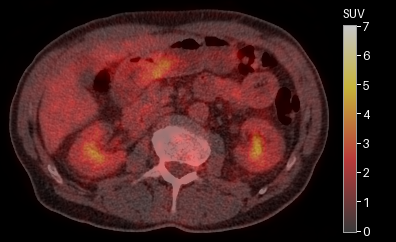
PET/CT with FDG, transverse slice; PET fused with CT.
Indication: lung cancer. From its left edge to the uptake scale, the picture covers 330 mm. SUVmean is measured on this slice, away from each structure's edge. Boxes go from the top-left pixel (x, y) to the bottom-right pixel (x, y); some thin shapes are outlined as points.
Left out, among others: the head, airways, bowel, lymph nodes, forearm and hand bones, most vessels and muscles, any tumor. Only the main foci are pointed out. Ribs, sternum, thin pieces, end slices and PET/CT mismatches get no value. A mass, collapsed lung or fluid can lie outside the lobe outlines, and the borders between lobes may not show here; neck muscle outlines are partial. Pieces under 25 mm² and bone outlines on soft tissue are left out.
The slice passes through the abdomen.
[{"structure": "gallbladder", "location": "(73, 54) to (103, 85)", "uptake": "SUVmean 1.4"}, {"structure": "left kidney", "location": "(234, 117) to (284, 171)", "uptake": "SUVmean 2.2"}, {"structure": "right kidney", "location": "(68, 122) to (126, 175)", "uptake": "SUVmean 2.4"}, {"structure": "liver", "location": "outline (165, 34) (186, 36) (158, 50) (128, 53) (115, 61) (100, 61) (87, 53) (76, 56) (72, 63) (73, 73) (95, 100) (96, 114) (65, 134) (55, 150) (48, 151) (40, 130) (39, 108) (43, 92) (57, 66) (82, 43) (124, 40) (131, 35)", "uptake": "SUVmean 1.8"}, {"structure": "pancreas", "location": "(133, 83) to (167, 113)", "uptake": "SUVmean 1.6"}, {"structure": "stomach", "location": "(119, 35) to (235, 85)", "uptake": "SUVmean 1.8"}, {"structure": "aorta", "location": "(188, 102) to (207, 121)", "uptake": "SUVmean 1.4"}, {"structure": "inferior vena cava", "location": "(148, 108) to (167, 119)"}, {"structure": "left deep back muscles", "location": "(179, 186) to (239, 222)", "uptake": "SUVmean 0.7"}, {"structure": "right deep back muscles", "location": "(107, 182) to (169, 219)", "uptake": "SUVmean 0.6"}, {"structure": "left psoas", "location": "(208, 139) to (223, 175)", "uptake": "SUVmean 0.9"}, {"structure": "right psoas", "location": "(127, 140) to (147, 171)", "uptake": "SUVmean 0.8"}, {"structure": "vertebra", "location": "outline (167, 128) (183, 129) (188, 140) (201, 139) (209, 146) (209, 156) (199, 164) (173, 159) (163, 162) (164, 168) (176, 179) (191, 172) (196, 176) (178, 186) (175, 211) (171, 210) (173, 183) (161, 173) (144, 176) (162, 162) (151, 139) (154, 132)", "uptake": "SUVmean 1.4"}, {"structure": "right rib", "location": "(48, 165) to (61, 182)"}, {"structure": "left rib", "location": "(287, 159) to (295, 168)"}]
On PET there is increased uptake at (255, 145) to (259, 152), in or next to the left kidney (peak SUV 4.3 in this picture).